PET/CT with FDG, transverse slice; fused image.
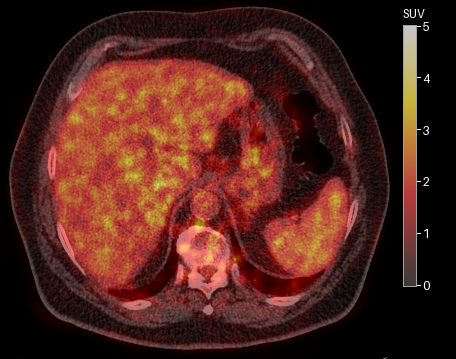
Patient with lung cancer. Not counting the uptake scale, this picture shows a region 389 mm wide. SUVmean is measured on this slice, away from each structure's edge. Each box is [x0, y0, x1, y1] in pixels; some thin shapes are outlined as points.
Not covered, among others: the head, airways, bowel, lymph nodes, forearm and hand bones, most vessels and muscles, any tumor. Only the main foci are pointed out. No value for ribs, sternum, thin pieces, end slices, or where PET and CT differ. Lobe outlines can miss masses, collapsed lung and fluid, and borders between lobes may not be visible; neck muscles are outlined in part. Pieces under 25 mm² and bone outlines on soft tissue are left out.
Level of the lung bases and upper abdomen.
Anatomy and uptake:
- Liver: [57, 59, 253, 287]; SUVmean about 2.2
- Left lower lobe: outline 230,233 236,239 242,258 261,273 278,279 314,278 293,292 279,295 257,289 241,269; SUVmean about 1.1, below the liver
- Right lower lobe: outline 173,246 176,254 176,263 170,266 173,272 162,287 155,292 152,289 152,284 159,275 160,280 163,278 165,274 162,272 165,273 167,270 167,262
- Spleen: [263, 177, 346, 275]; SUVmean about 2.3, similar to the liver
- Stomach: [217, 99, 286, 207]; SUVmean about 1.7, below the liver
- Aorta: [190, 191, 219, 219]; SUVmean about 1.8, below the liver
- Inferior vena cava: [163, 176, 182, 198]; SUVmean about 2.4, similar to the liver
- Left deep back muscles: [214, 290, 266, 322]; SUVmean about 0.8
- Right deep back muscles: [140, 291, 200, 322]; SUVmean about 0.7
- Vertebrae (parts of three levels): [179, 226, 228, 279] and [189, 271, 202, 279] and [189, 279, 226, 296] and [203, 305, 211, 315]; SUVmean about 1.9
- Right ribs: [49, 148, 55, 177] and [58, 225, 78, 266] and [178, 265, 182, 278] and [124, 300, 149, 309]
- Left ribs: [341, 119, 349, 147] and [345, 200, 356, 236] and [231, 264, 238, 276] and [266, 296, 299, 305]